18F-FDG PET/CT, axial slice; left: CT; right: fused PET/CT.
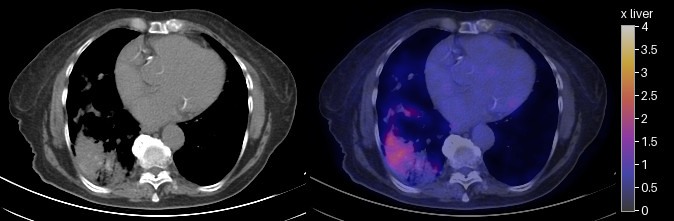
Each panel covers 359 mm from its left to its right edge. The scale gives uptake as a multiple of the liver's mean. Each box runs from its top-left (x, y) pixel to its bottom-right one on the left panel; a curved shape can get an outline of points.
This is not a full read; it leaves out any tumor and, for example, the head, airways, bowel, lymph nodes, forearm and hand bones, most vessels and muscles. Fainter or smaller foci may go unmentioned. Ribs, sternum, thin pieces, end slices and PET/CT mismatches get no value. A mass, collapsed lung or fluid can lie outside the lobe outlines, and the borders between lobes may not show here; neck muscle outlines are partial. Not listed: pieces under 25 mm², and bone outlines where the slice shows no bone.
Thoracic level.
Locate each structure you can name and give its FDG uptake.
Outlined structures:
- Left lower lobe: (174, 97) to (248, 184); mean uptake 0.2 times the liver's
- Left upper lobe: outline (205, 35) (221, 44) (239, 65) (245, 80) (246, 98) (223, 97) (229, 80) (229, 66)
- Myocardium: outline (200, 49) (211, 50) (221, 58) (225, 67) (225, 82) (218, 99) (207, 110) (189, 117) (182, 112) (202, 105) (214, 92) (219, 81) (218, 64) (212, 56) (203, 54) (178, 72) (166, 70) (166, 67)
- Left atrium: (134, 89) to (180, 124); mean uptake 0.7 times the liver's
- Right atrium: (114, 48) to (143, 104); mean uptake 0.7 times the liver's
- Left ventricle: (159, 55) to (218, 111); mean uptake 0.7 times the liver's
- Right ventricle: (143, 35) to (200, 66); mean uptake 0.6 times the liver's
- Aorta: (161, 124) to (185, 150); mean uptake 0.7 times the liver's
- Left deep back muscles: (160, 185) to (191, 197)
- Right deep back muscles: (120, 185) to (152, 199); mean uptake 0.5 times the liver's
- Sternum: (149, 21) to (172, 33)
- Vertebrae (parts of two levels): (137, 141) to (170, 168) and (139, 173) to (176, 187) and (153, 194) to (157, 201)
- Right ribs: (77, 40) to (90, 55) and (66, 64) to (72, 76) and (62, 89) to (66, 105) and (65, 125) to (70, 148) and (81, 178) to (111, 192)
- Left ribs: (236, 57) to (245, 70) and (246, 77) to (252, 89) and (248, 98) to (251, 112) and (240, 132) to (247, 157) and (198, 182) to (221, 191)
Focal uptake in the chest, right of the midline, at (75, 132) to (101, 168): peak uptake 2.0 times the liver's mean. There is a focus of increased uptake in the right lung field (peak uptake 1.5 times the liver's mean), at (96, 109) to (103, 114).